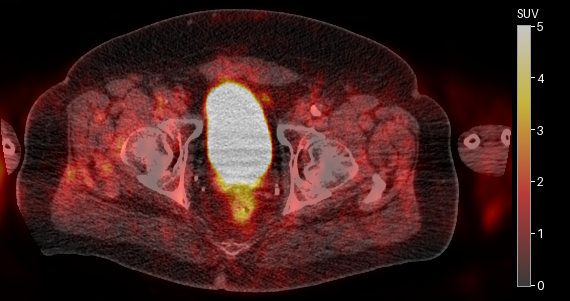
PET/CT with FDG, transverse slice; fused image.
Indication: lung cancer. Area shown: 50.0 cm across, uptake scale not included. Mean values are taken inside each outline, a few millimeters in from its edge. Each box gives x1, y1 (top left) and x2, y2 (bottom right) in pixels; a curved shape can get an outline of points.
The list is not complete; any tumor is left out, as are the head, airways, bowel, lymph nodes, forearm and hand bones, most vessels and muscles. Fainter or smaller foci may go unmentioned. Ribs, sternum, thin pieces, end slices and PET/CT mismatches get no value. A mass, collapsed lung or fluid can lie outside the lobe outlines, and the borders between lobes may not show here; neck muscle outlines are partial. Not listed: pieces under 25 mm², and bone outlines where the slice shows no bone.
The slice passes through the pelvis.
Urinary bladder, x1=204 y1=82 x2=271 y2=176, peak above SUV 5, the top of the scale. Left external iliac or femoral artery: x1=311 y1=105 x2=322 y2=114. The right external iliac or femoral artery is at x1=155 y1=86 x2=171 y2=102. Left external iliac or femoral vein at x1=294 y1=105 x2=310 y2=120. Right external iliac or femoral vein: x1=171 y1=97 x2=185 y2=110. Left gluteus maximus, x1=258 y1=198 x2=416 y2=267, SUVmean 0.7. Right gluteus maximus, x1=55 y1=186 x2=202 y2=262, SUVmean 0.7. Right gluteus medius, x1=71 y1=132 x2=105 y2=191, SUVmean 1.5. Right gluteus minimus: x1=97 y1=152 x2=120 y2=182. Left iliopsoas x1=328 y1=105 x2=362 y2=136: SUVmean 1.1. Right iliopsoas x1=123 y1=89 x2=156 y2=117: SUVmean 1.0. Left hip bone around the acetabulum x1=277 y1=123 x2=330 y2=214: SUVmean 1.0. The right hip bone around the acetabulum is at x1=139 y1=118 x2=202 y2=206, SUVmean 1.1. The coccyx or lowest sacrum is at x1=220 y1=242 x2=248 y2=254. The left femur is at x1=304 y1=138 x2=357 y2=190 and x1=365 y1=175 x2=384 y2=202, SUVmean 0.6. Right femur, x1=120 y1=126 x2=172 y2=175, SUVmean 0.9.